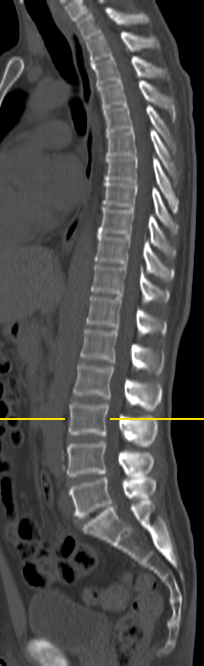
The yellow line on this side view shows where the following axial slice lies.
The slice is at L3.
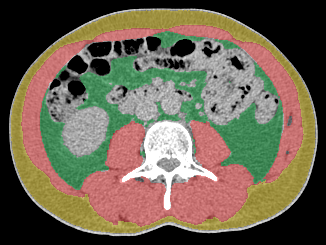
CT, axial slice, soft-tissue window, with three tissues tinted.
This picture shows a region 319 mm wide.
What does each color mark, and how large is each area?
Yellow: subcutaneous fat, 108 cm²
Red: skeletal muscle, 159 cm²
Green: visceral fat, 97 cm²